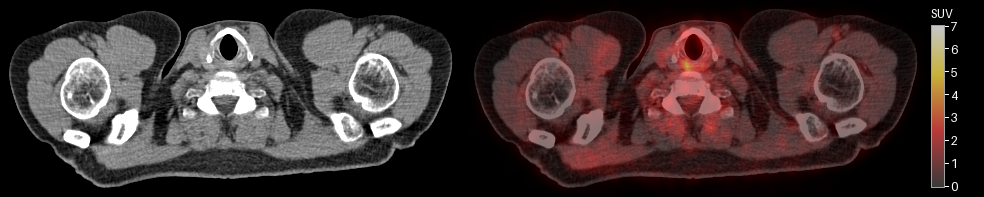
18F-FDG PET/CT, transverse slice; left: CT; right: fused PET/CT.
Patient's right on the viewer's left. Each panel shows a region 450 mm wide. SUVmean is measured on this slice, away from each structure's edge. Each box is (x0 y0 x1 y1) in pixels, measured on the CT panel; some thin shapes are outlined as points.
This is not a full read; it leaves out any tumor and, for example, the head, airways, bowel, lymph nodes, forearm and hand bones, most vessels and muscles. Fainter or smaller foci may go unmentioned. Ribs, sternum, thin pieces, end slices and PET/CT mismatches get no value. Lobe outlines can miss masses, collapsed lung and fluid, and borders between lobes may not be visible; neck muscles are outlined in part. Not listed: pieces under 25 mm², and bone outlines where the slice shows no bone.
The slice passes through the lower neck.
Left deep back muscles (part) (233 116 264 147): SUVmean about 1.5. Right deep back muscles (part) (187 116 218 145): SUVmean about 1.3. The left clavicle is at (331 114 361 140), SUVmean about 0.4. Right clavicle (106 110 136 143): SUVmean about 0.6. Left humerus (349 53 398 113): SUVmean about 0.4. Right humerus, (61 58 110 118), SUVmean about 0.4. The left scapula is at (370 117 399 136), SUVmean about 0.5. Right scapula, (64 129 89 147), SUVmean about 0.6. Vertebrae (parts of three levels) (218 72 235 78) and (187 80 264 113) and (184 108 193 116) and (259 108 267 116): SUVmean about 1.6.